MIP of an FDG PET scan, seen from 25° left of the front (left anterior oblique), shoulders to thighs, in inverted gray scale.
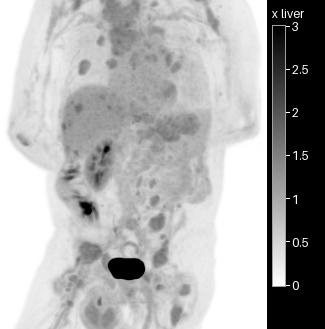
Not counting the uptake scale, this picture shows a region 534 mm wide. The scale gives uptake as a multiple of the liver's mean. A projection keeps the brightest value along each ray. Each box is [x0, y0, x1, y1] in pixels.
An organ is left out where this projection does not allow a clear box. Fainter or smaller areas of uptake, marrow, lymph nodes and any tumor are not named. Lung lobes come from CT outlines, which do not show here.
Heart [105, 61, 180, 116]: peak uptake 1.4 times the liver's mean. Liver, [58, 85, 157, 167], projected value about 1.1 x the liver's mean. The right kidney is at [80, 136, 119, 194], peak above 3 times the liver's mean, the top of the scale. The urinary bladder is at [96, 255, 146, 280], peak above 3 times the liver's mean, the top of the scale.
Increased uptake in the chest, near the midline covers [109, 23, 137, 43] (peak uptake 1.7 times the liver's mean). There is a focus of increased uptake in the chest, near the midline (peak uptake 1.6 times the liver's mean), at [110, 40, 125, 55]. A focus of increased uptake lies in the lower neck, right of the midline, at [105, 0, 122, 14]; peak uptake 1.5 times the liver's mean. A focus of increased uptake lies in the lower neck, left of the midline, at [131, 0, 140, 12]; peak uptake 1.5 times the liver's mean. Focal uptake in the chest, left of the midline, at [164, 53, 171, 66]: peak uptake 1.5 times the liver's mean. Focal uptake in the right lung field, in or next to the right lower lobe, at [108, 59, 116, 68]: peak uptake 1.5 times the liver's mean.
Further increased uptake at [78, 200, 95, 215] (peak above 3 times the liver's mean, the top of the scale) lies outside the named organs, though on this projection it may overlap them.